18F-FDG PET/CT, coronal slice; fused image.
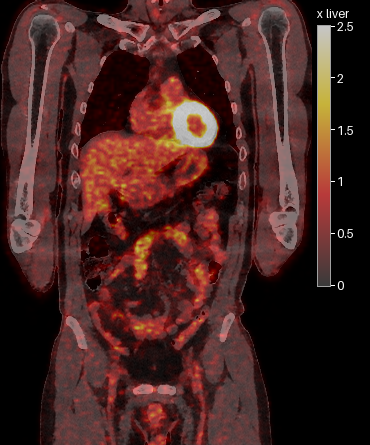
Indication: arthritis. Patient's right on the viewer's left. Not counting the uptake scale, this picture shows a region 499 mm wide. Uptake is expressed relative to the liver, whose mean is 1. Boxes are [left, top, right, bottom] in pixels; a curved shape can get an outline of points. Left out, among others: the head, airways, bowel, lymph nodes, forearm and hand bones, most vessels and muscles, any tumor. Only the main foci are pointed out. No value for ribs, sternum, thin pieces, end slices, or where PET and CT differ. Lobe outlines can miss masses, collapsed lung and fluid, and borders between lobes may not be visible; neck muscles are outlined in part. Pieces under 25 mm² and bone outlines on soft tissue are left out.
The plane lies in the front part of the trunk.
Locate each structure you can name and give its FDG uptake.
Gallbladder [96, 194, 111, 213]: mean uptake 1.2 times the liver's. The liver is at [80, 131, 192, 231], mean uptake on this slice 1.0 times the whole liver's mean. The right middle lobe is at [79, 95, 132, 145], mean uptake 0.2 times the liver's. Left upper lobe, outline 194,46 201,47 209,52 223,79 232,111 232,121 235,126 235,145 227,138 226,122 222,119 220,112 197,94 184,78 178,55 185,49 190,49, mean uptake 0.2 times the liver's. Right upper lobe [91, 49, 148, 94]: mean uptake 0.2 times the liver's. Pancreas: [166, 185, 174, 194]. Stomach [173, 146, 207, 184] and [126, 176, 169, 208]: mean uptake 0.8 times the liver's. Myocardium, outline 185,97 203,102 211,111 215,119 215,131 208,140 196,143 183,138 173,129 171,124 172,106 175,102, above 2.5 times the liver's mean, the top of the scale. The right atrium is at [129, 90, 152, 130], mean uptake 0.8 times the liver's. The left ventricle is at [181, 105, 211, 138], mean uptake 1.9 times the liver's. Right ventricle [148, 84, 184, 139]: mean uptake 1.0 times the liver's. Aorta at [154, 71, 157, 78]. The left external iliac or femoral artery is at [195, 364, 201, 385]. Right external iliac or femoral artery at [108, 362, 115, 391]. The left femoral vein is at [191, 375, 196, 385]. Right external iliac or femoral vein: [112, 370, 119, 391]. Pulmonary artery, [163, 76, 181, 88], mean uptake 1.0 times the liver's. The left gluteus medius is at [235, 344, 245, 358]. Right gluteus medius: [56, 351, 64, 370]. Left gluteus minimus: [228, 329, 232, 338]. The right gluteus minimus is at [68, 335, 76, 356]. The left iliopsoas is at [202, 325, 222, 381], mean uptake 0.3 times the liver's. The right iliopsoas is at [85, 340, 107, 386], mean uptake 0.2 times the liver's. Left ilium, [220, 311, 234, 340], mean uptake 0.4 times the liver's. Left pubic bone near the pubic tubercle: [157, 384, 174, 393]. The right ilium is at [65, 315, 86, 349], mean uptake 0.3 times the liver's. The right pubic bone near the pubic tubercle is at [133, 384, 151, 393]. Left clavicle outline 210,7 217,7 220,13 214,18 191,25 176,38 171,33 170,24 188,19 197,19: mean uptake 0.3 times the liver's. The right clavicle is at [96, 12, 146, 40], mean uptake 0.3 times the liver's. Left humerus, [258, 5, 298, 226], mean uptake 0.1 times the liver's. The right humerus is at outline 40,11 47,11 56,19 59,26 59,36 50,51 45,88 43,89 36,159 34,160 33,185 31,186 31,216 39,222 39,231 37,234 32,234 21,228 21,219 19,217 23,219 24,215 22,213 15,214 15,207 18,175 21,170 26,138 30,66 32,65 32,42 30,41 28,30 32,16, mean uptake 0.2 times the liver's. The left scapula is at [243, 16, 249, 24]. The right scapula is at [65, 21, 74, 30] and [41, 4, 47, 10]. Sternum: [138, 36, 154, 53] and [171, 44, 176, 49]. Right ribs: [119, 37, 132, 49] and [100, 56, 105, 65] and [88, 82, 93, 91] and [80, 102, 85, 114] and [75, 122, 79, 135] and [71, 144, 76, 158] and [71, 171, 79, 188]. The left ribs are at [190, 36, 199, 45] and [212, 55, 217, 63] and [224, 80, 229, 91] and [230, 102, 235, 114] and [236, 126, 240, 138] and [239, 147, 246, 160] and [238, 172, 245, 189].